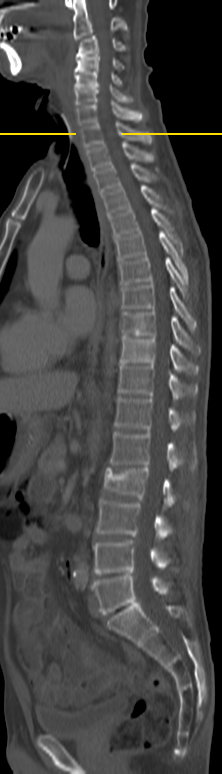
Sagittal CT along the spine; the yellow line, broken over the vertebra, marks the level of the next picture.
The slice is at T1.
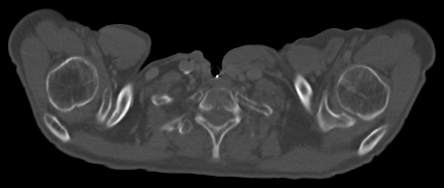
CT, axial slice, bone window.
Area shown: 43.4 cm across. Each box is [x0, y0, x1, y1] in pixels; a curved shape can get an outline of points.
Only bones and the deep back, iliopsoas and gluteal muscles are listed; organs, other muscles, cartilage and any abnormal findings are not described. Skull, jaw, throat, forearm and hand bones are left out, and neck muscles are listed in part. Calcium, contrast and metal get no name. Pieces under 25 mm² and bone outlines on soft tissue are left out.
T1 vertebra at outline 211,88 229,89 242,112 242,118 222,136 216,158 213,156 213,137 194,117 201,115 211,125 219,126 233,119 234,114 225,108 200,110 199,103. The part of T2 is at [179, 119, 192, 133]. The left 1st rib is at [244, 100, 272, 114]. The right 1st rib is at [153, 95, 172, 105]. The right 2nd rib is at [162, 117, 182, 130]. Left clavicle: [294, 74, 311, 110]. Right clavicle: [105, 83, 132, 127]. Left humerus at [336, 64, 389, 120]. Right humerus at [46, 56, 98, 112]. The left scapula is at [316, 95, 358, 131] and [358, 125, 387, 155]. The right scapula is at [94, 90, 111, 126] and [44, 113, 69, 142]. The left deep back muscles are at [223, 131, 253, 156]. Right deep back muscles: [180, 129, 209, 153].